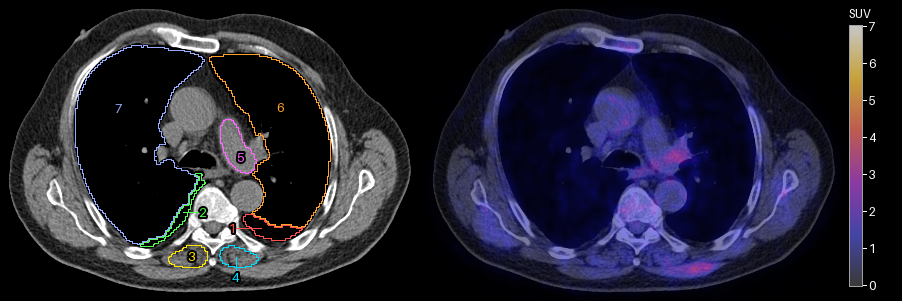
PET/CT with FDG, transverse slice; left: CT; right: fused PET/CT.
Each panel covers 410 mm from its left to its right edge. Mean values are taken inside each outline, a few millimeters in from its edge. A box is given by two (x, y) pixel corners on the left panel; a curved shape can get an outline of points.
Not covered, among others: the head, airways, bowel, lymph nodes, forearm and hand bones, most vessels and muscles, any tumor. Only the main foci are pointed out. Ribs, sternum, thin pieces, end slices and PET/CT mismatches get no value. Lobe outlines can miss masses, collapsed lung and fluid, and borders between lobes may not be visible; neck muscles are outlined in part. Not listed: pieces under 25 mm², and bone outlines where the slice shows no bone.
Chest.
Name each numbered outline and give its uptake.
1: left lower lobe
2: right lower lobe
3: right deep back muscles, SUVmean 1.0
4: left deep back muscles, SUVmean 1.4
5: pulmonary artery, SUVmean 1.5
6: left upper lobe, SUVmean 0.4
7: right upper lobe, SUVmean 0.4
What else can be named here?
Aorta: (171, 88)-(214, 132) and (229, 180)-(262, 212); SUVmean 1.3
Left scapula: outline (363, 170) (371, 175) (373, 185) (356, 197) (349, 214) (343, 220) (320, 236) (322, 230) (332, 227) (347, 214) (358, 190) (359, 175); SUVmean 1.2
Right scapula: outline (52, 182) (56, 182) (59, 186) (63, 203) (74, 213) (80, 226) (91, 235) (103, 238) (104, 244) (81, 230) (67, 209) (49, 200) (47, 192); SUVmean 0.8
Sternum: (174, 32)-(218, 52)
Vertebrae (parts of three levels): (192, 188)-(236, 226) and (195, 228)-(207, 235) and (220, 228)-(233, 235) and outline (194, 233) (208, 239) (221, 239) (222, 236) (227, 237) (234, 234) (234, 240) (223, 243) (212, 253) (210, 247) (202, 241) (192, 238) and (209, 257)-(214, 264); SUVmean 1.7
Right ribs: (72, 50)-(111, 103) and (86, 200)-(110, 236) and (175, 222)-(192, 244) and (126, 248)-(151, 258)
Left ribs: (325, 108)-(336, 161) and (323, 182)-(335, 213) and (234, 222)-(262, 250) and (286, 230)-(315, 249)
Focal uptake in the chest, left of the midline, at (266, 265)-(284, 271): peak SUV 3.4 in this picture.